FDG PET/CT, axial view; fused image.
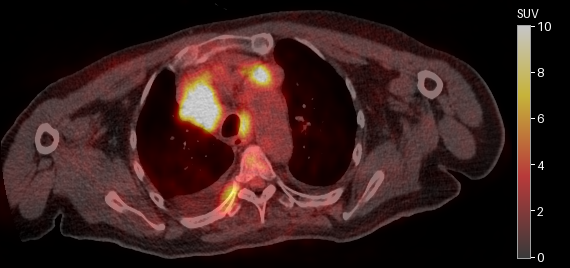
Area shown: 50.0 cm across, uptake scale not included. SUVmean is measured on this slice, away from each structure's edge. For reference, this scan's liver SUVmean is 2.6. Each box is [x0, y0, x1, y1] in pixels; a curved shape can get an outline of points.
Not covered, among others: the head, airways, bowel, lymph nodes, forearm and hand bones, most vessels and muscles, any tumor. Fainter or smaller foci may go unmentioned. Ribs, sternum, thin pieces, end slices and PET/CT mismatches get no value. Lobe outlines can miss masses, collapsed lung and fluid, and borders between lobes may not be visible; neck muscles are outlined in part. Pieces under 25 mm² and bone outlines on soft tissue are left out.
The slice passes through the chest.
[{"structure": "left lower lobe", "location": "[289, 136, 353, 185]", "uptake": "SUVmean 0.7, well below the liver"}, {"structure": "left upper lobe", "location": "[275, 41, 356, 141]", "uptake": "SUVmean 0.7, well below the liver"}, {"structure": "right upper lobe", "location": "[137, 72, 233, 198]", "uptake": "SUVmean 1.0, well below the liver"}, {"structure": "aorta", "location": "[248, 82, 293, 161]", "uptake": "SUVmean 2.3, similar to the liver"}, {"structure": "left deep back muscles", "location": "[268, 201, 297, 221]", "uptake": "SUVmean 1.2"}, {"structure": "right deep back muscles", "location": "[226, 204, 257, 226]", "uptake": "SUVmean 1.6"}, {"structure": "left humerus", "location": "[417, 70, 442, 97]", "uptake": "SUVmean 0.8"}, {"structure": "right humerus", "location": "[35, 123, 58, 153]", "uptake": "SUVmean 0.8"}, {"structure": "left scapula", "location": "outline 379,169 383,173 383,178 374,193 346,218 344,213 357,204 372,176", "uptake": "SUVmean 1.1"}, {"structure": "right scapula", "location": "outline 109,191 113,191 126,205 140,212 150,222 163,224 163,228 159,230 154,228 132,211 119,211 113,208 105,197", "uptake": "SUVmean 1.9"}, {"structure": "sternum", "location": "[193, 35, 252, 61]"}, {"structure": "vertebrae (parts of two levels)", "location": "[237, 147, 274, 181] and [263, 185, 274, 194] and [240, 188, 274, 220] and [240, 188, 253, 194] and [280, 196, 293, 206] and [229, 204, 239, 215]"}, {"structure": "right ribs", "location": "[141, 75, 154, 104] and [131, 130, 136, 149] and [135, 162, 143, 180] and outline 233,180 238,185 237,193 222,217 193,228 181,221 205,215 219,206 231,193 and [151, 193, 165, 209]"}, {"structure": "left ribs", "location": "[297, 39, 323, 58] and [346, 79, 354, 98] and [357, 112, 364, 127] and [352, 144, 360, 164] and outline 277,178 286,187 301,194 327,195 338,188 340,194 331,203 301,206 286,194 276,182"}]
Increased uptake in the chest, right of the midline, next to the right upper lobe covers [176, 65, 224, 134] (peak above SUV 10, the top of the scale). There is a focus of increased uptake in the chest, near the midline, next to the aorta (peak above SUV 10, the top of the scale), at [239, 62, 275, 88]. There is a focus of increased uptake in the chest, near the midline, next to the aorta (peak SUV 9.0 in this picture), at [236, 97, 251, 142]. Focal uptake at the edge of a right rib, at [219, 181, 242, 214]: peak SUV 7.9 in this picture. Focal uptake in the spine, at [245, 153, 265, 168]: peak SUV 5.5 in this picture.